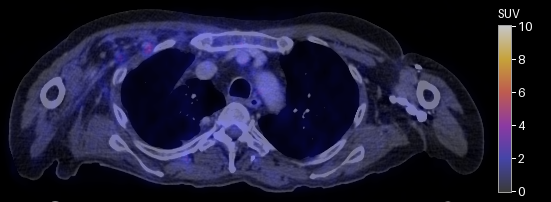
PET/CT with FDG, axial view; fused image.
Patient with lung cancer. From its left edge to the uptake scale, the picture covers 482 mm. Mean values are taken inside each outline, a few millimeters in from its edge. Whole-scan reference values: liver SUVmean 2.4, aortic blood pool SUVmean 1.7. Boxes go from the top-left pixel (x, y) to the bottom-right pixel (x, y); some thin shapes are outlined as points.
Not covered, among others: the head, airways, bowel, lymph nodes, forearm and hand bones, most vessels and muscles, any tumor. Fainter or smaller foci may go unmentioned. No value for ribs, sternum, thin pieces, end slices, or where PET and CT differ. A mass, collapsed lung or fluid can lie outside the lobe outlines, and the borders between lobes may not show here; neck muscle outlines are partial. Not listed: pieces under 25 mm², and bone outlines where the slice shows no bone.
The slice passes through the chest.
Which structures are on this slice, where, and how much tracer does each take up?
Left lower lobe: (269, 139) to (320, 157). Left upper lobe (259, 42) to (357, 151): SUVmean 0.5, well below the liver. Right upper lobe (122, 50) to (198, 148): SUVmean 0.5, well below the liver. The aorta is at (256, 75) to (280, 108). The left deep back muscles are at (238, 150) to (269, 172), SUVmean 1.0. Right deep back muscles, (195, 147) to (226, 171), SUVmean 0.9. The left humerus is at (416, 81) to (439, 109), SUVmean 0.7. Right humerus (40, 77) to (64, 108): SUVmean 0.8. Left scapula: outline (359, 146) (363, 148) (363, 156) (360, 160) (345, 163) (325, 176) (311, 176) (312, 174) (328, 172) (339, 166). The right scapula is at outline (114, 134) (122, 138) (147, 168) (159, 171) (162, 174) (158, 175) (146, 170) (130, 152) (114, 149) (109, 141). The sternum is at (211, 31) to (277, 50). The vertebrae (parts of two levels) are at (218, 102) to (249, 125) and (239, 126) to (266, 155) and (215, 129) to (229, 138) and (215, 135) to (237, 172) and (199, 139) to (214, 149). The right ribs are at (190, 34) to (211, 50) and (153, 41) to (174, 51) and (113, 69) to (126, 85) and (115, 106) to (126, 128) and outline (216, 122) (216, 129) (198, 144) (195, 151) (177, 157) (153, 157) (136, 145) (136, 142) (140, 142) (170, 152) (208, 132). The left ribs are at (309, 36) to (328, 46) and (278, 37) to (292, 51) and (349, 66) to (362, 83) and (353, 104) to (365, 126) and (250, 121) to (273, 150) and (299, 141) to (345, 165).